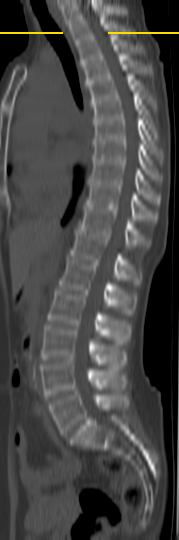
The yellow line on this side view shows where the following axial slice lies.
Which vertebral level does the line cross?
The line crosses the T2 vertebral body.
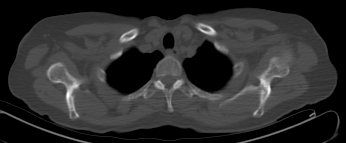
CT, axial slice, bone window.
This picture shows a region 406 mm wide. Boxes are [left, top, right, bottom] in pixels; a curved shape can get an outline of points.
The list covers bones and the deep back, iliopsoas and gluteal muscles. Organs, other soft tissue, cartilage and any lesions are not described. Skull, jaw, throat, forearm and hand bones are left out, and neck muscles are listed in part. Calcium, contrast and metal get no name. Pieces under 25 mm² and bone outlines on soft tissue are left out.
T2 vertebra: [156, 56, 181, 76] and [162, 85, 180, 111]. Part of T3 at [144, 80, 164, 97] and [182, 87, 192, 96] and [174, 80, 181, 85]. The left 1st rib is at [215, 43, 227, 53]. Left 2nd rib: [233, 63, 242, 77]. Left 3rd rib at [189, 85, 222, 99]. The right 1st rib is at [110, 51, 120, 59]. Right 2nd rib at [98, 69, 104, 81]. Right 3rd rib: [122, 89, 145, 100]. The left clavicle is at [197, 23, 216, 36]. Right clavicle: [119, 29, 137, 44]. Left humerus: [275, 52, 291, 66]. Left scapula at outline 273,57 288,67 288,72 283,77 275,77 270,81 271,94 263,112 257,115 254,112 259,104 258,94 254,91 239,94 246,85 259,84 255,74 262,71. The right scapula is at outline 55,63 63,64 75,77 86,79 78,86 74,96 77,117 72,118 69,115 65,102 65,86 52,82 47,75 48,69. The left deep back muscles are at [173, 92, 192, 109]. Right deep back muscles at [144, 92, 164, 109].